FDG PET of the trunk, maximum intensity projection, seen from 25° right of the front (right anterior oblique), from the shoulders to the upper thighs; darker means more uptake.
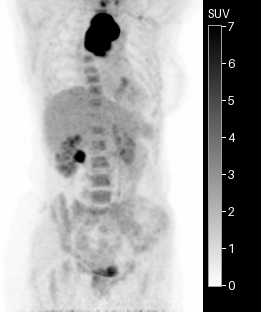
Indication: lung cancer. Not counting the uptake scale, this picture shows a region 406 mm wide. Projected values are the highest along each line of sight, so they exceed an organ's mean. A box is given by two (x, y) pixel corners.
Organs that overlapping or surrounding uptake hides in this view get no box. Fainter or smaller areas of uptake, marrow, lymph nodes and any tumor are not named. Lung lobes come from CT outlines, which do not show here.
[{"structure": "heart", "location": "(91, 65)-(153, 116)", "uptake": "peak SUV 4.2 in this picture"}, {"structure": "liver", "location": "(44, 85)-(148, 156)", "uptake": "projected value about SUV 2.6"}, {"structure": "left kidney", "location": "(106, 122)-(139, 179)", "uptake": "peak SUV 4.8 in this picture"}, {"structure": "right kidney", "location": "(51, 129)-(88, 179)", "uptake": "peak over SUV 7, where the scale ends"}, {"structure": "urinary bladder", "location": "(90, 263)-(123, 284)", "uptake": "peak SUV 6.7 in this picture"}]
Increased uptake in the chest, near the midline covers (83, 11)-(120, 57) (peak over SUV 7, where the scale ends). There is a focus of increased uptake in the lower neck, near the midline (peak SUV 6.7 in this picture), at (95, 0)-(107, 12). A focus of increased uptake lies in the lower neck, near the midline, at (112, 0)-(121, 6); peak SUV 5.1 in this picture. At the edge of a vertebra, degenerative change or muscle can take up FDG; infection, inflammation or a tumor can look the same.